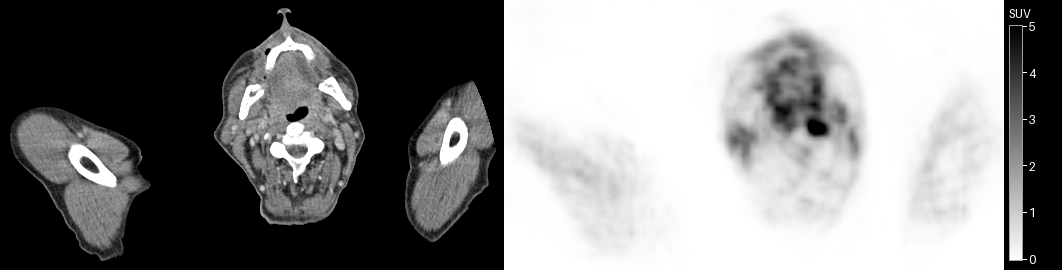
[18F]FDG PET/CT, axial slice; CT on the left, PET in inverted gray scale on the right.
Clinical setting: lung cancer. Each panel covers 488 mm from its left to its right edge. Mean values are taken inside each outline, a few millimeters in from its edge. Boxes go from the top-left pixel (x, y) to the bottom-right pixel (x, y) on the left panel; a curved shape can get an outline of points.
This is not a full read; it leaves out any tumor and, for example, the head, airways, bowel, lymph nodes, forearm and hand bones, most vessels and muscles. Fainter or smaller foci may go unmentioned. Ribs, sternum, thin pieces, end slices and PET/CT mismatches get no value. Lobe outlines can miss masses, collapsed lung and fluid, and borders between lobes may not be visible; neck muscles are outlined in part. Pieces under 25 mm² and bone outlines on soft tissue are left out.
Level of the upper cervical spine.
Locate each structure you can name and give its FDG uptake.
Left humerus, (440, 117) to (466, 165), SUVmean 0.6. Right humerus (68, 144) to (116, 188): SUVmean 0.7. The cervical vertebrae (parts of two levels) are at (286, 123) to (302, 134) and outline (305, 132) (311, 138) (318, 138) (322, 148) (308, 158) (304, 170) (294, 180) (294, 169) (289, 161) (284, 156) (272, 154) (271, 146) (279, 143) (298, 160) (308, 151) (308, 143) (285, 142) (283, 135) (298, 140), SUVmean 1.2.
Focal uptake at the level of the upper neck, left of the midline, next to the spine, at (303, 117) to (323, 135): peak above SUV 5, the top of the scale. There is a focus of increased uptake at the level of the upper neck, left of the midline, in front of the spine (peak above SUV 5, the top of the scale), at (303, 100) to (314, 109). There is a focus of increased uptake at the level of the upper neck, right of the midline, in front of the spine (peak SUV 4.9 in this picture), at (271, 104) to (287, 120). There is a focus of increased uptake at the level of the upper neck, left of the midline, in front of the spine (peak SUV 4.4 in this picture), at (309, 84) to (315, 94).